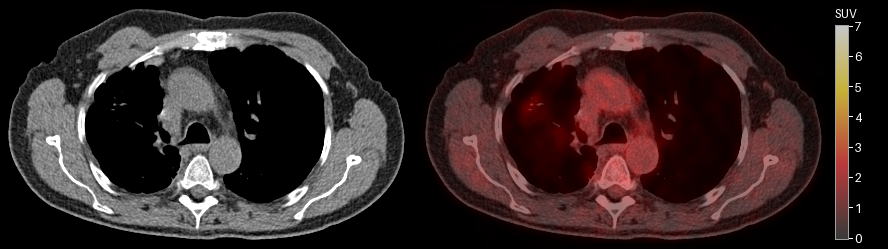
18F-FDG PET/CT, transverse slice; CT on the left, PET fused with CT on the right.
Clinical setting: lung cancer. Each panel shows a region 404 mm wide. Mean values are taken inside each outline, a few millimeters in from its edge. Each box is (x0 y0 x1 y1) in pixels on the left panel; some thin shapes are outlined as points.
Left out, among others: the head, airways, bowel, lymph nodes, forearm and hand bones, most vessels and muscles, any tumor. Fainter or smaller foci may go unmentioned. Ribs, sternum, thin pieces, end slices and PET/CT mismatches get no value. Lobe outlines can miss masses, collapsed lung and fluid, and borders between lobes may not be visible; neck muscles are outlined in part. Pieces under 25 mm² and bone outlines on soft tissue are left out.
The slice passes through the chest.
The left lower lobe is at (224 156 311 202), SUVmean 0.5. Left upper lobe (210 47 323 166): SUVmean 0.5. Right upper lobe (85 62 180 192): SUVmean 0.7. Aorta (173 72 215 112) and (208 136 241 174): SUVmean 1.8. Left deep back muscles (204 206 240 225): SUVmean 0.9. Right deep back muscles, (155 204 192 225), SUVmean 1.0. The left scapula is at outline 350,155 358,156 360,161 349,167 343,182 329,194 312,201 305,208 301,217 296,218 296,214 311,199 324,194 342,179 347,166 347,158. Right scapula at outline 55,135 59,137 62,162 66,170 74,179 90,189 98,202 110,211 96,208 92,194 85,187 74,182 63,170 57,148 46,140. Sternum at (193 31 228 50). Vertebra (182 155 212 189) and outline 182,196 189,199 190,203 200,204 211,198 217,199 217,203 208,206 201,213 198,223 195,213 179,200: SUVmean 1.9. Right ribs: (129 46 160 67) and (88 73 104 94) and (79 112 84 141) and (91 164 115 194). Left ribs at (307 66 327 94) and (321 129 329 165) and (282 187 306 206).